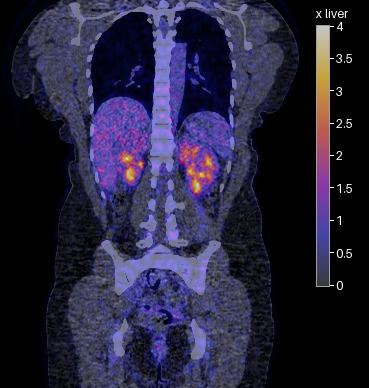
18F-FDG PET/CT, coronal slice; PET fused with CT.
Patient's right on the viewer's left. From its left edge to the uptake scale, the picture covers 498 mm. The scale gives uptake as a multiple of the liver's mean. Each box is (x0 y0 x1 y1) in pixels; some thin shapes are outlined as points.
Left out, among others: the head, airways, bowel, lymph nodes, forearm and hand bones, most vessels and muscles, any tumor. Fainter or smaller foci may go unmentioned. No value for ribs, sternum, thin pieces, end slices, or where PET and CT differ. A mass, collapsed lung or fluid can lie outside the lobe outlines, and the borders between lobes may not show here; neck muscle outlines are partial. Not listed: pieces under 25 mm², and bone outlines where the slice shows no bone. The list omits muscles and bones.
The plane lies in the back part of the trunk.
On this slice:
- Left kidney: (180 135 218 192); mean uptake 1.9 times the liver's
- Right kidney: (114 132 143 185); mean uptake 1.8 times the liver's
- Liver: (93 98 147 191); mean uptake on this slice 1.1 times the whole liver's mean
- Left lower lobe: (177 50 231 129); mean uptake 0.3 times the liver's
- Right lower lobe: (91 44 153 116); mean uptake 0.3 times the liver's
- Left upper lobe: (176 10 229 58); mean uptake 0.2 times the liver's
- Right upper lobe: (92 13 152 63); mean uptake 0.2 times the liver's
- Spleen: (186 114 229 157); mean uptake 0.9 times the liver's
- Aorta: (170 44 185 113); mean uptake 0.8 times the liver's
Increased uptake in or close to the left kidney lies at (182 146 213 194); peak above 4 times the liver's mean, the top of the scale. Increased uptake in or close to the right kidney lies at (120 152 142 181); peak above 4 times the liver's mean, the top of the scale.